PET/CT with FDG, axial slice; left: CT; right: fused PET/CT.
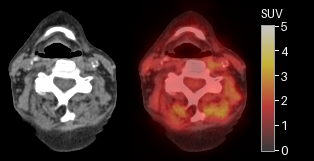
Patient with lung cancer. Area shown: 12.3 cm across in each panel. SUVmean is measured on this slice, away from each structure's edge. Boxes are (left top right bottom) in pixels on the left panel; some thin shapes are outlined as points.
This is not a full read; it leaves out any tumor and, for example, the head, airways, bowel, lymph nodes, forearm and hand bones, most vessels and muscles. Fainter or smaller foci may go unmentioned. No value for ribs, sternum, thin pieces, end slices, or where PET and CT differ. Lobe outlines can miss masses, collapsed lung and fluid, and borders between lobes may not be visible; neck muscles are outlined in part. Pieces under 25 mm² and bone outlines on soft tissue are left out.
The slice passes through the middle of the neck.
Anatomy and uptake:
- Cervical vertebrae (parts of three levels): (56 59 75 69) and outline 53,70 62,75 78,70 80,78 92,76 89,91 76,91 66,103 57,106 59,99 53,91 36,91 39,73 50,76 and (62 110 73 120); SUVmean 1.6